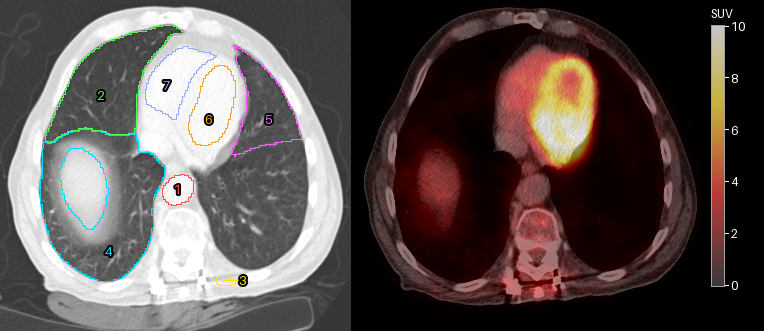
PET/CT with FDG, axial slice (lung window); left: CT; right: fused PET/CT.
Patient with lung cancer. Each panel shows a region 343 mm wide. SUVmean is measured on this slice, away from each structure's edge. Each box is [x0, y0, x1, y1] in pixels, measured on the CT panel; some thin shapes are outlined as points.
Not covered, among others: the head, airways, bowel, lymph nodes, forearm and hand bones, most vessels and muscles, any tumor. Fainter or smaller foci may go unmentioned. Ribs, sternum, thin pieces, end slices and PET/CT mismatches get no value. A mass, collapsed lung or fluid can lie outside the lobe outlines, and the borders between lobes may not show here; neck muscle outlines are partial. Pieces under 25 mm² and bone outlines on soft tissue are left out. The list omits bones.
Thoracic level.
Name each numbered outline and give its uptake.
1: aorta, SUVmean about 1.5
2: right middle lobe, SUVmean about 0.4
3: left deep back muscles
4: right lower lobe, SUVmean about 0.7
5: left upper lobe, SUVmean about 0.5
6: left ventricle, SUVmean about 7.1
7: right ventricle, SUVmean about 3.4
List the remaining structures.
Left lower lobe: [192, 140, 308, 270]; SUVmean about 0.5
Myocardium: outline 216,57 228,58 241,74 244,85 241,124 235,139 221,154 202,159 183,144 177,115 194,75; SUVmean about 7.7
Right atrium: [142, 105, 174, 151]; SUVmean about 1.9
Inferior vena cava: [140, 131, 170, 156]
Right deep back muscles: [132, 286, 144, 294]